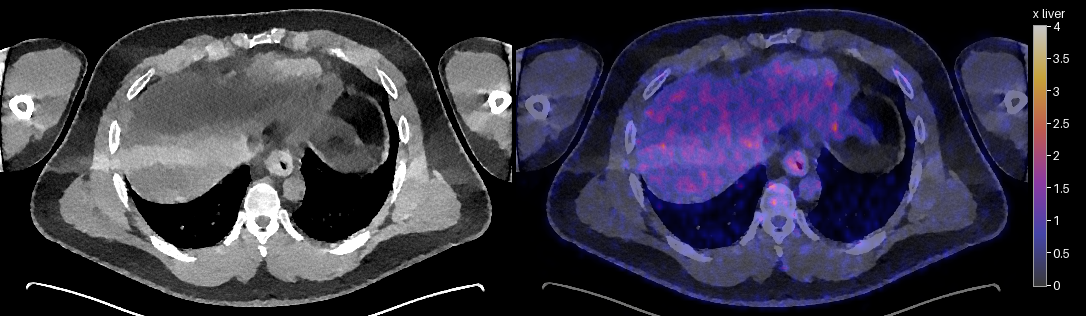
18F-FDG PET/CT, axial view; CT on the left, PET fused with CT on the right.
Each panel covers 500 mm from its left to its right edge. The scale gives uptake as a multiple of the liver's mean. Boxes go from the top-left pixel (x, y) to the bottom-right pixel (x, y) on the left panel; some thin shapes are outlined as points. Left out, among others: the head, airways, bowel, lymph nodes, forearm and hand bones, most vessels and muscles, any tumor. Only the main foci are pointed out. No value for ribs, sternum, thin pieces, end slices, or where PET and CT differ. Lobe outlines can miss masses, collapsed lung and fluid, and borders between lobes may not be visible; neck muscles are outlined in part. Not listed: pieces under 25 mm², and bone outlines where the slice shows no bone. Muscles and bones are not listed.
Level of the lung bases and upper abdomen.
| Structure | Location | Uptake |
|---|---|---|
| liver | (120, 78) to (269, 203) | mean uptake on this slice 1.1 times the whole liver's mean |
| left lower lobe | (293, 115) to (398, 242) | mean uptake 0.3 times the liver's |
| right lower lobe | (132, 167) to (249, 248) | mean uptake 0.3 times the liver's |
| left upper lobe | (382, 95) to (390, 116) | - |
| myocardium | (314, 78) to (339, 109) | - |
| right ventricle | (274, 59) to (320, 94) | mean uptake 0.9 times the liver's |
| aorta | (282, 177) to (304, 200) | mean uptake 0.9 times the liver's |
| inferior vena cava | (233, 144) to (252, 163) | mean uptake 1.0 times the liver's |